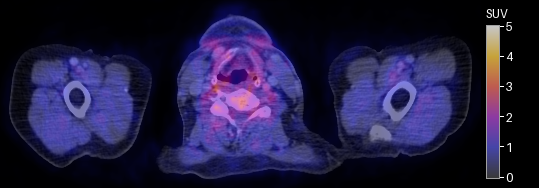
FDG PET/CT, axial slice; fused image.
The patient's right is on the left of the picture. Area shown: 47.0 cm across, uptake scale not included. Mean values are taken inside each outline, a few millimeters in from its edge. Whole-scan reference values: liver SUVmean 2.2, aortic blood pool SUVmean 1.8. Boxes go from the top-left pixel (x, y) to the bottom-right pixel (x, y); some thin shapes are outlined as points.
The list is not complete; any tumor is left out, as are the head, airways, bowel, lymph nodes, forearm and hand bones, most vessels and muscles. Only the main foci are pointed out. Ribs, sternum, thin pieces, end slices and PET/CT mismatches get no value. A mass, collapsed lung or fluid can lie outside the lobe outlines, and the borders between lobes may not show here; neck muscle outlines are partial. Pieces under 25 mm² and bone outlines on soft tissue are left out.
Middle of the neck.
[{"structure": "left paraspinal muscles (part)", "location": "(249, 133) to (260, 144)"}, {"structure": "left humerus", "location": "(382, 81) to (415, 123)", "uptake": "mean SUV 0.6"}, {"structure": "right humerus", "location": "(64, 81) to (90, 118)", "uptake": "mean SUV 0.6"}, {"structure": "left scapula", "location": "(370, 125) to (392, 141)"}, {"structure": "cervical vertebrae (parts of two levels)", "location": "(212, 88) to (257, 109) and (213, 102) to (226, 110) and (210, 107) to (234, 124) and (252, 107) to (269, 116)", "uptake": "mean SUV 2.4"}]